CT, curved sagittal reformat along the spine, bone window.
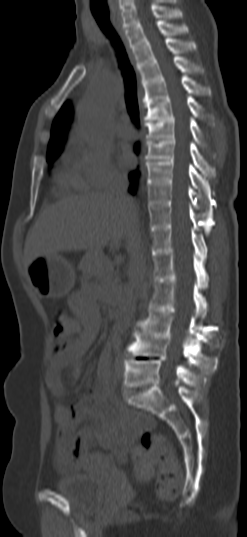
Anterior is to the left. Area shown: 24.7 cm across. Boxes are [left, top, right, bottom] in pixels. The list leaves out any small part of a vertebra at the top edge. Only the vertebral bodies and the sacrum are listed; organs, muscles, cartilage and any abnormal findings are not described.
Vertebral levels from the top down:
T1: [122, 9, 136, 26]
T2: [127, 27, 143, 44]
T3: [134, 48, 151, 63]
T4: [141, 63, 160, 81]
T5: [144, 81, 166, 101]
T6: [147, 102, 171, 119]
T7: [149, 120, 174, 140]
T8: [147, 141, 174, 158]
T9: [147, 162, 172, 179]
T10: [147, 183, 171, 203]
T11: [149, 204, 171, 227]
T12: [153, 226, 171, 248]
L1: [153, 251, 174, 278]
L2: [150, 279, 175, 308]
L3: [145, 309, 172, 335]
L4: [132, 327, 168, 357]
L5: [125, 360, 158, 386]
Sacrum and coccyx: [127, 381, 207, 512]